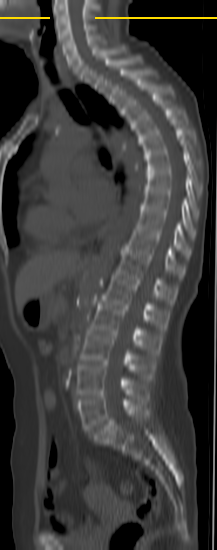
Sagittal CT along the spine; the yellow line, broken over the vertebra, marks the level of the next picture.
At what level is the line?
The slice is at C3.
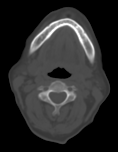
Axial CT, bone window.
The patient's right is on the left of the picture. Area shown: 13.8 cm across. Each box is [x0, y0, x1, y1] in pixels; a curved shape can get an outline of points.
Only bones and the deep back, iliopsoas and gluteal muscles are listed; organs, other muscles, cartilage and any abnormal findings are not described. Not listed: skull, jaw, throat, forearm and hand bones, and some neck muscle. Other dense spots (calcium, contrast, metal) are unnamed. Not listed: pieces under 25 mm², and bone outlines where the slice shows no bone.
C3 vertebra at [38, 81, 75, 113].